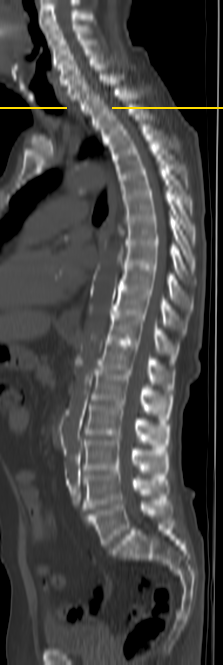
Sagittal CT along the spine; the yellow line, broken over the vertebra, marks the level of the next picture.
Level: T1.
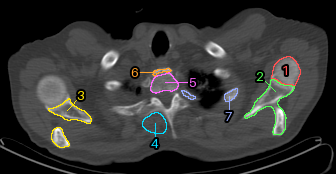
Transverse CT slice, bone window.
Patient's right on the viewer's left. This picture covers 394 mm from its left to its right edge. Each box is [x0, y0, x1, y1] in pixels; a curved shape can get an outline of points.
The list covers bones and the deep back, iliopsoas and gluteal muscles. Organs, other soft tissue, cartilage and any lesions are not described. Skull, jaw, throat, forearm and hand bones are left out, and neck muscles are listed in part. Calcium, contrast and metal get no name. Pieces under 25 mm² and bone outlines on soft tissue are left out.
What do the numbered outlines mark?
1: left humerus
2: left scapula
3: right scapula
4: right paraspinal muscles
5: T1
6: C7
7: left rib 2
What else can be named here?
Part of T2: outline 175,94 188,101 189,106 175,112 172,118 173,136 171,125 161,107 145,116 140,116 139,113 152,98 157,98 168,109
Left rib 1: [214, 66, 229, 78] and [176, 72, 182, 78]
Right rib 1: [105, 81, 120, 90] and [144, 79, 149, 86]
Right rib 2: [109, 99, 148, 115]
Left clavicle: [206, 42, 226, 59]
Right clavicle: [101, 51, 117, 71]
Right humerus: [36, 75, 69, 108]
Left paraspinal muscles: [175, 110, 198, 133]